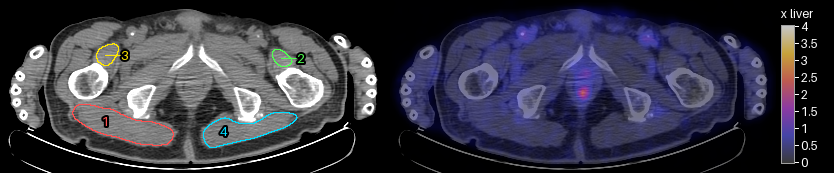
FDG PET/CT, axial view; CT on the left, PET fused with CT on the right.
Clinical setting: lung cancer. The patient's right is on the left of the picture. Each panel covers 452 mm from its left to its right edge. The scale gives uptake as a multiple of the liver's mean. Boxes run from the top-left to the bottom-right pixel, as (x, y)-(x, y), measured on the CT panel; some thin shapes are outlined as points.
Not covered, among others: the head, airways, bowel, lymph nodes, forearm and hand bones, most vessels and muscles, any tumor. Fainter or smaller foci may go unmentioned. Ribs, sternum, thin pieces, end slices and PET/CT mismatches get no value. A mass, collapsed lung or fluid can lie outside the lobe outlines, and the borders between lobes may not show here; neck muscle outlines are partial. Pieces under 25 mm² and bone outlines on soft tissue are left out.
The slice passes through the pelvis.
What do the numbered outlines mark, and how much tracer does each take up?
1: right gluteus maximus, mean uptake 0.3 times the liver's
2: left iliopsoas, mean uptake 0.3 times the liver's
3: right iliopsoas, mean uptake 0.4 times the liver's
4: left gluteus maximus, mean uptake 0.3 times the liver's
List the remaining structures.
Left ischium: (233, 87)-(260, 121); mean uptake 0.3 times the liver's
Left pubic bone: outline (200, 46) (217, 63) (223, 73) (222, 76) (218, 76) (211, 71) (200, 58) (198, 55)
Right ischium: (127, 84)-(154, 117); mean uptake 0.3 times the liver's
Right pubic bone: (171, 46)-(192, 70)
Left femur: (277, 67)-(323, 107); mean uptake 0.2 times the liver's
Right femur: (68, 63)-(108, 99); mean uptake 0.3 times the liver's
There is also increased uptake at (191, 90)-(194, 95) (peak uptake 2.3 times the liver's mean).